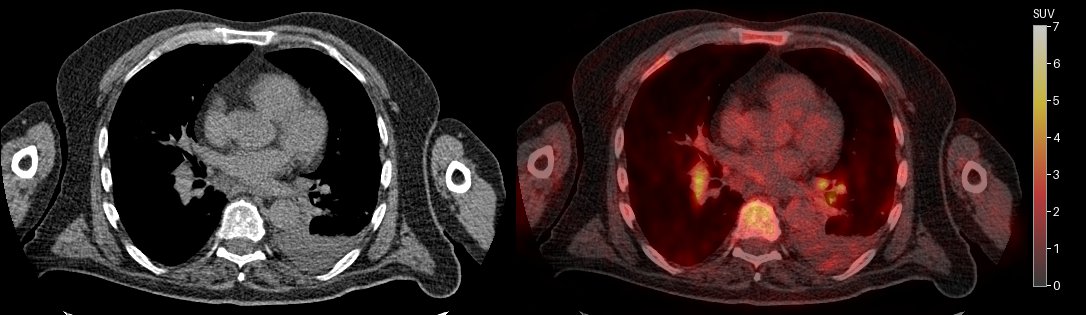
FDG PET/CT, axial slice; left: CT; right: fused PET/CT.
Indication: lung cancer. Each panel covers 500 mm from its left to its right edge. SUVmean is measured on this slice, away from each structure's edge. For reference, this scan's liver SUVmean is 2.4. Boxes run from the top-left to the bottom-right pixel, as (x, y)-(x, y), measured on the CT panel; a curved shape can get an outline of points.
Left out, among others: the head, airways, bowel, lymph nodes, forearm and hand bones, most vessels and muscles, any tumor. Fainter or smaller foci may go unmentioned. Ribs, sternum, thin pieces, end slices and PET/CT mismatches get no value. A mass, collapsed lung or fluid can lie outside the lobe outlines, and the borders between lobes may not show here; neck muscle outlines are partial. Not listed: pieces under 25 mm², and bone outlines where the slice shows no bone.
Thoracic level.
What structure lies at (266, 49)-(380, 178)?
Left upper lobe, SUVmean 0.6, well below the liver.
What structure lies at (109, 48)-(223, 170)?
Right middle lobe, SUVmean 0.6, well below the liver.
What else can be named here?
Right lower lobe: (112, 163)-(227, 264); SUVmean 0.8, well below the liver
Right upper lobe: (183, 45)-(251, 75)
Left atrium: (223, 146)-(288, 185); SUVmean 1.5, below the liver
Left humerus: (446, 160)-(470, 193); SUVmean 0.9
Vertebrae (parts of two levels): (220, 200)-(262, 241) and (217, 249)-(265, 265) and (238, 273)-(243, 279); SUVmean 3.4
Right ribs: (124, 54)-(154, 81) and (100, 128)-(106, 156) and (102, 168)-(111, 190) and (104, 204)-(118, 227) and (209, 239)-(217, 252) and (128, 246)-(165, 273)
Right atrium: (203, 92)-(225, 139); SUVmean 1.4, below the liver
Right ventricle: (246, 74)-(302, 119); SUVmean 1.2, below the liver
Sternum: (220, 29)-(270, 44)
Right deep back muscles: (192, 260)-(234, 282); SUVmean 0.7
Left lower lobe: (309, 174)-(379, 236); SUVmean 1.0 away from the focus, below the liver
Left ribs: (335, 52)-(364, 82) and (378, 118)-(387, 144) and (381, 161)-(390, 187) and (372, 204)-(384, 229) and outline (355, 249) (357, 249) (355, 258) (345, 268) (327, 279) (317, 277) (330, 272) (340, 260)
Left deep back muscles: (248, 263)-(285, 285); SUVmean 0.7
Right humerus: (12, 146)-(37, 178); SUVmean 0.9
Aorta: (226, 109)-(268, 145) and (268, 199)-(299, 228); SUVmean 1.6, below the liver
Myocardium: (277, 103)-(330, 161); SUVmean 1.3, below the liver
There is a focus of increased uptake in the chest, right of the midline, next to the right lower lobe (peak SUV 4.9 in this picture), at (178, 169)-(189, 201). A focus of increased uptake lies in the chest, left of the midline, next to the left upper lobe, at (302, 179)-(311, 189); peak SUV 4.7 in this picture. Focal uptake at the edge of the left lower lobe, at (311, 184)-(327, 203): peak SUV 4.1 in this picture.